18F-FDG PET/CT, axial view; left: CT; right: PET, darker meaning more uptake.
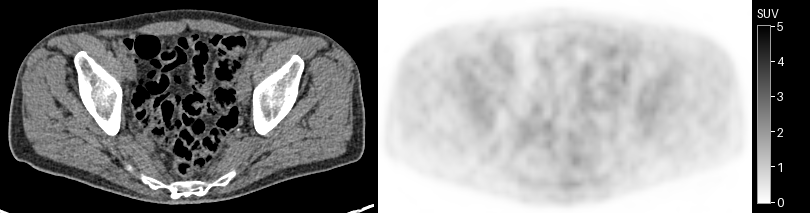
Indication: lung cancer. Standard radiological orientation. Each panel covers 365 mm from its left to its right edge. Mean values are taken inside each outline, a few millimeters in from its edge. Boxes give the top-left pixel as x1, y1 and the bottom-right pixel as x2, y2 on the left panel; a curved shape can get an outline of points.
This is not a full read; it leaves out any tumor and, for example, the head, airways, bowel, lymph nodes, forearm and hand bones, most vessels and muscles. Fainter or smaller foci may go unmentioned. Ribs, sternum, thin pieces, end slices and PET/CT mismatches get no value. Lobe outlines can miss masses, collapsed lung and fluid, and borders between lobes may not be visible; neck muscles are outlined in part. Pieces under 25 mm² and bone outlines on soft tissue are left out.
Pelvic level.
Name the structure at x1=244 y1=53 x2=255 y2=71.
Left external iliac artery.
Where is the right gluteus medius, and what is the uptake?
At x1=24 y1=66 x2=69 y2=131; SUVmean 0.7.
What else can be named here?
Right external iliac vein: x1=124 y1=60 x2=135 y2=80
Right gluteus minimus: outline 53,58 60,58 63,63 67,85 89,112 92,125 73,116 55,96 47,79 48,63; SUVmean 0.8
Left gluteus maximus: outline 341,133 346,133 346,137 338,153 284,166 243,185 235,183 273,150 300,146; SUVmean 0.6
Right ilium: x1=75 y1=52 x2=121 y2=134; SUVmean 1.4
Left gluteus medius: x1=276 y1=64 x2=348 y2=145; SUVmean 0.8
Right iliopsoas: x1=62 y1=35 x2=123 y2=77; SUVmean 0.8
Right gluteus maximus: outline 28,121 97,147 113,163 137,178 144,189 130,188 89,169 39,153 28,137; SUVmean 0.6
Left external iliac vein: x1=238 y1=69 x2=249 y2=100
Left iliopsoas: x1=253 y1=37 x2=315 y2=79; SUVmean 0.8
Left ilium: x1=253 y1=55 x2=303 y2=134; SUVmean 1.4
Left gluteus minimus: outline 316,60 326,64 317,99 297,122 282,125 304,94 310,66; SUVmean 0.8
Right external iliac artery: x1=116 y1=47 x2=126 y2=59
Sacrum: outline 233,170 234,175 223,185 212,185 200,195 181,194 175,198 167,186 153,188 142,179 142,176 148,177 165,185 194,181 208,183; SUVmean 1.1